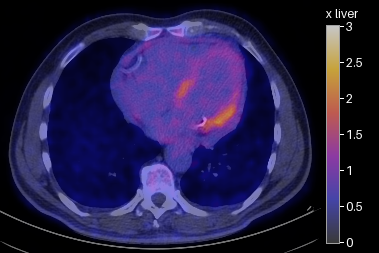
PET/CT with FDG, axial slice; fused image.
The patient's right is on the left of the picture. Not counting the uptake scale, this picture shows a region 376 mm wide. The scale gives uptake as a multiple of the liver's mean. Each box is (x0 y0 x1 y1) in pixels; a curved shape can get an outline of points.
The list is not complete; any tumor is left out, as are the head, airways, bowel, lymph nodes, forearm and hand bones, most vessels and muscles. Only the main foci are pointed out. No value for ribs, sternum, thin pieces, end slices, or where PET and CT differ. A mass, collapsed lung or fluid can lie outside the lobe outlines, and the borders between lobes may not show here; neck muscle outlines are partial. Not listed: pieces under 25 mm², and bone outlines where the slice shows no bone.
Thoracic level.
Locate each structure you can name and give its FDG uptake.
The left lower lobe is at (181 130 273 205), mean uptake 0.4 times the liver's. Right lower lobe (47 116 159 206): mean uptake 0.4 times the liver's. Right middle lobe (50 38 133 125): mean uptake 0.3 times the liver's. Left upper lobe, (237 49 273 130), mean uptake 0.3 times the liver's. Myocardium outline 214,50 230,51 237,56 243,67 243,91 232,124 223,132 209,133 199,127 219,120 234,95 236,71 228,58 220,56 211,59 185,92 171,102 169,96 192,65: mean uptake 1.4 times the liver's. Left atrium (149 108 197 138): mean uptake 0.8 times the liver's. Right atrium, (110 68 167 120), mean uptake 0.8 times the liver's. Left ventricle, (172 57 235 126), mean uptake 0.8 times the liver's. Right ventricle, (140 43 212 96), mean uptake 0.8 times the liver's. The aorta is at (164 144 191 171), mean uptake 0.7 times the liver's. Left deep back muscles, (161 213 207 231), mean uptake 0.3 times the liver's. The right deep back muscles are at (108 212 151 229), mean uptake 0.3 times the liver's. Sternum at (144 24 186 39). Vertebrae (parts of two levels): (142 164 175 206) and (147 207 171 217) and (136 210 140 214). Right ribs: (61 49 76 67) and (43 87 51 107) and (40 123 46 140) and (43 153 50 171) and outline 138,190 141,190 142,198 131,210 121,214 112,214 112,212 126,206 132,201 and (59 193 88 216). Left ribs at (245 43 262 62) and (271 84 279 108) and (274 124 279 143) and (268 154 275 172) and (232 188 261 214) and outline 176,190 190,206 205,212 205,214 198,215 185,210 174,198.